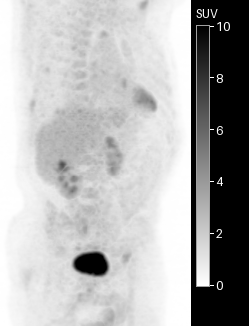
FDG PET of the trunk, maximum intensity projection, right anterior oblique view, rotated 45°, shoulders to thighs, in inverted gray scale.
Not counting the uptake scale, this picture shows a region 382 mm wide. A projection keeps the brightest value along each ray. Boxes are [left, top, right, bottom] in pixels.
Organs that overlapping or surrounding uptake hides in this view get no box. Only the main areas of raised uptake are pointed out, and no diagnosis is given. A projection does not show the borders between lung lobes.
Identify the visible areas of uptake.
Heart, [89, 65, 157, 113], peak SUV 5.1 in this picture. Liver [31, 101, 133, 189]: projected value about SUV 2.6. The left kidney is at [96, 125, 124, 177], peak SUV 4.8 in this picture. Right kidney [47, 153, 87, 201]: peak SUV 6.9 in this picture. Urinary bladder, [70, 248, 111, 278], peak above SUV 10, the top of the scale.